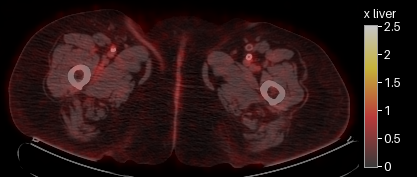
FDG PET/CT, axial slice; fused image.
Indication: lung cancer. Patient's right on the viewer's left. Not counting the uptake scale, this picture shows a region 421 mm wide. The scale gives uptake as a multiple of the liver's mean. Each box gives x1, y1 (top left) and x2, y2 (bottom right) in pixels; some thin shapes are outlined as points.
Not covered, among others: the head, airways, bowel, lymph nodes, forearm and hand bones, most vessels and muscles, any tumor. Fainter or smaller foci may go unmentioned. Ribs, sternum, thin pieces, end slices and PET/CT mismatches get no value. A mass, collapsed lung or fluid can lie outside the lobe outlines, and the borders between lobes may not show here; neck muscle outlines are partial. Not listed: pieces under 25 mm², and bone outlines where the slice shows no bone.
Level of the upper thighs, below the pelvic bones.
Left gluteus maximus, x1=251 y1=118 x2=285 y2=148, mean uptake 0.2 times the liver's. Right gluteus maximus at x1=72 y1=113 x2=83 y2=129. Left femur, x1=260 y1=80 x2=284 y2=105, mean uptake 0.3 times the liver's. The right femur is at x1=68 y1=64 x2=90 y2=89, mean uptake 0.3 times the liver's.